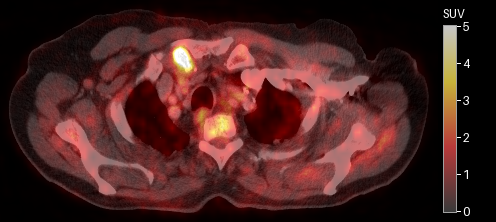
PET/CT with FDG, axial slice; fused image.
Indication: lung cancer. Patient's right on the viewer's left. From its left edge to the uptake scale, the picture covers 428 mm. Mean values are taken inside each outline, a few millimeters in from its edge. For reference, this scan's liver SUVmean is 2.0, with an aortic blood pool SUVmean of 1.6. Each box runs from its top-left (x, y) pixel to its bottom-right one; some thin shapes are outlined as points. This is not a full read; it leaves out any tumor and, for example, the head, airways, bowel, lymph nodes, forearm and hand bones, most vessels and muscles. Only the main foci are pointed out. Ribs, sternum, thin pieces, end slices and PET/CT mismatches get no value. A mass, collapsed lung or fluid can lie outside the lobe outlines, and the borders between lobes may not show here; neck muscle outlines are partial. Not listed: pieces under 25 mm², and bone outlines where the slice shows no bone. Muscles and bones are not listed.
Level of the thoracic inlet.
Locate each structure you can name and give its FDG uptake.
| Structure | Location | Uptake |
|---|---|---|
| left upper lobe | (246, 80) to (300, 142) | SUVmean 0.9, below the liver |
| right upper lobe | (127, 83) to (188, 153) | SUVmean 0.8, below the liver |
| right thyroid lobe | (177, 82) to (185, 93) | - |
A focus of increased uptake lies at the edge of the right clavicle, at (173, 46) to (193, 72); peak above SUV 5, the top of the scale.